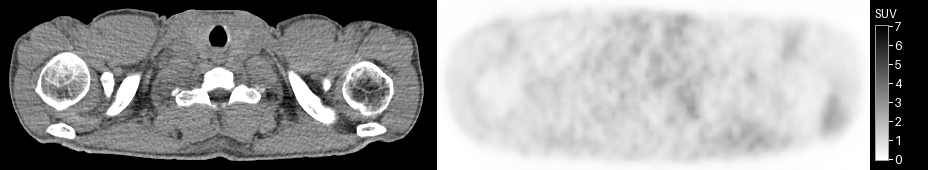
[18F]FDG PET/CT, axial slice; CT on the left, PET in inverted gray scale on the right.
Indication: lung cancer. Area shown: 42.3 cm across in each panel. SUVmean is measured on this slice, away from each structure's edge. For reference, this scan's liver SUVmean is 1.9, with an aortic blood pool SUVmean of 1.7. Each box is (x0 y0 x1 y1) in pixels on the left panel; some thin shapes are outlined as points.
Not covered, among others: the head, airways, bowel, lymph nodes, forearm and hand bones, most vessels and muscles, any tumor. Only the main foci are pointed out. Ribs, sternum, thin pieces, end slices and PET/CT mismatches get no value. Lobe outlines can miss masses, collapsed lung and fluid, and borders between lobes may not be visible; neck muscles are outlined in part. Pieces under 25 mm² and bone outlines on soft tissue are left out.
The slice passes through the lower neck.
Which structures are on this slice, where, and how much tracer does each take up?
Outlined structures:
Left thyroid lobe: (230 36 240 55)
Right thyroid lobe: (197 33 206 53)
Left deep back muscles (part): (225 103 255 138); SUVmean 1.4
Right deep back muscles (part): (181 105 212 136); SUVmean 1.1
Left clavicle: outline 290,71 312,94 336,111 333,122 323,122 303,107 289,79; SUVmean 0.9
Right clavicle: (105 73 139 115); SUVmean 1.1
Left humerus: (342 61 393 116); SUVmean 0.6
Right humerus: (36 53 89 109); SUVmean 0.6
Left scapula: (357 122 384 136) and (323 79 329 90); SUVmean 0.7
Right scapula: (48 123 74 138) and (102 73 114 103); SUVmean 1.1
Vertebrae (parts of two levels): (205 68 233 87) and (176 84 211 106) and (231 85 259 103); SUVmean 1.7